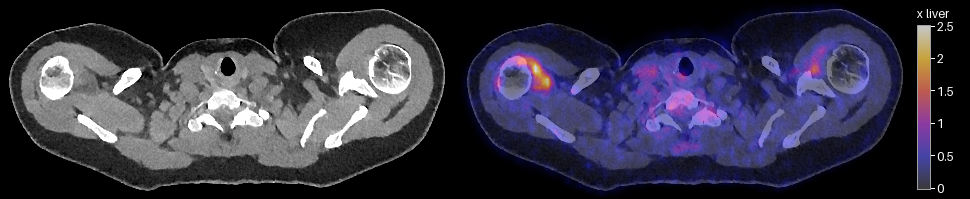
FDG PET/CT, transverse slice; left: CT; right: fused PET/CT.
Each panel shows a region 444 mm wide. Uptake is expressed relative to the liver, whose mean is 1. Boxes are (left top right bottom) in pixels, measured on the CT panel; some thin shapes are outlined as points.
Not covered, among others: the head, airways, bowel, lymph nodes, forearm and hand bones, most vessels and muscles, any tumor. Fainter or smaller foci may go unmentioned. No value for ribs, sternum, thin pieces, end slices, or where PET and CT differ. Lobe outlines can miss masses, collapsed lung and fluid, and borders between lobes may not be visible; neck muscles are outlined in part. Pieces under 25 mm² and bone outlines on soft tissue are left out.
Lower neck and top of the chest.
| Structure | Location | Uptake |
|---|---|---|
| left thyroid lobe | (241 67 248 79) | - |
| right thyroid lobe | (203 67 217 86) | - |
| left deep back muscles | (232 126 264 151) | mean uptake 0.4 times the liver's |
| right deep back muscles | (191 128 221 151) | mean uptake 0.5 times the liver's |
| left clavicle | (301 53 320 72) | - |
| right clavicle | (115 65 145 90) | - |
| left humerus | (369 44 411 93) | mean uptake 0.2 times the liver's |
| right humerus | (38 56 74 101) | mean uptake 0.3 times the liver's |
| left scapula | outline 361,102 368,112 341,134 335,147 322,149 314,139 304,144 307,130 316,117 343,103 318,122 318,133 329,134 338,130 and (339 60 381 98) | mean uptake 0.3 times the liver's |
| right scapula | outline 80,114 90,117 104,130 113,134 119,140 119,144 109,144 104,141 94,130 78,119 | - |
| vertebrae (parts of two levels) | (206 88 245 110) and (235 111 262 125) and (189 114 214 132) | mean uptake 0.9 times the liver's |
| left rib | (259 110 268 118) | - |
There is a focus of increased uptake in or next to an arm or hand (peak over 2.5 x liver, where the scale ends), at (66 58 92 88).